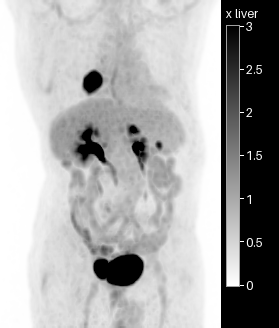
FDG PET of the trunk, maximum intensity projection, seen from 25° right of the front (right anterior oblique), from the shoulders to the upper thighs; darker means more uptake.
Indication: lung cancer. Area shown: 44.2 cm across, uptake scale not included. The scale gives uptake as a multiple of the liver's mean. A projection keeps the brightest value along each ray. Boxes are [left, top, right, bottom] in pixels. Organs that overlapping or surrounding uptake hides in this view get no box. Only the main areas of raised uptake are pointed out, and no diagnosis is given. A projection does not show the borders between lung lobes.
| Structure | Location | Uptake |
|---|---|---|
| liver | [48, 95, 179, 163] | around 1.1 on the scale as projected |
| right kidney | [65, 119, 106, 168] | peak above the display maximum of 3 x liver |
| left kidney | [121, 119, 151, 168] | peak above the display maximum of 3 x liver |
| bladder | [91, 252, 145, 288] | peak above the display maximum of 3 x liver |
Focal uptake in the right lung field, in or next to the lower lobe of the right lung, at [81, 69, 103, 95]: peak above the display maximum of 3 x liver.
Further areas of uptake project over the abdomen or pelvis at [155, 142, 162, 148]; up to 2.9 x liver.